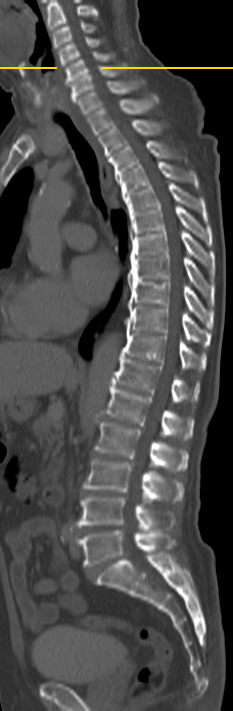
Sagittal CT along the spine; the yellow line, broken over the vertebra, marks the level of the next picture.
Level: C5.
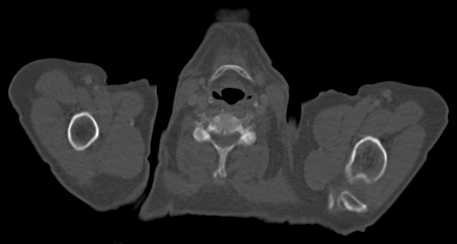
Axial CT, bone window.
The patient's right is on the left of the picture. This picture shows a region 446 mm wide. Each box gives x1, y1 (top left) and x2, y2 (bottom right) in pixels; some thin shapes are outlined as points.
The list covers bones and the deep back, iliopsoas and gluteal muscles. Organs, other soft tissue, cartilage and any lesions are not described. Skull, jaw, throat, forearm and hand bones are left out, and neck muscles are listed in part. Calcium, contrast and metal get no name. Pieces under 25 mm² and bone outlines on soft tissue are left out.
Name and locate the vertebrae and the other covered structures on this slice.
[{"structure": "C5 vertebra", "location": "x1=195 y1=114 x2=254 y2=144 and x1=194 y1=134 x2=203 y2=141"}, {"structure": "part of C6", "location": "x1=212 y1=142 x2=233 y2=176 and x1=194 y1=128 x2=210 y2=141"}, {"structure": "left clavicle", "location": "x1=328 y1=194 x2=334 y2=208"}, {"structure": "left humerus", "location": "x1=345 y1=135 x2=387 y2=184"}, {"structure": "right humerus", "location": "x1=67 y1=111 x2=98 y2=151"}, {"structure": "left scapula", "location": "x1=337 y1=190 x2=366 y2=212"}, {"structure": "left deep back muscles (part)", "location": "x1=231 y1=154 x2=250 y2=181"}, {"structure": "right deep back muscles (part)", "location": "x1=191 y1=157 x2=210 y2=176"}]